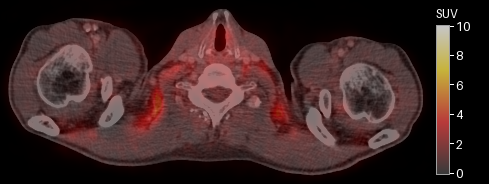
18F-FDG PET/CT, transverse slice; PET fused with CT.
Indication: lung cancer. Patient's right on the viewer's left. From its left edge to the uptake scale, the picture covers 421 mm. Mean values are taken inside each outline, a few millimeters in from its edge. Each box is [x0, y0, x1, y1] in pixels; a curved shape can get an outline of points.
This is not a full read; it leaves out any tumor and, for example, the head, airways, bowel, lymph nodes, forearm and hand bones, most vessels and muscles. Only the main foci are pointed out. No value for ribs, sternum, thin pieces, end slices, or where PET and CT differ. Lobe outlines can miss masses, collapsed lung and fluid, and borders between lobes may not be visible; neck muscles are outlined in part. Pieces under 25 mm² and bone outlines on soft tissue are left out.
Lower neck.
[{"structure": "left lobe of the thyroid", "location": "[242, 49, 247, 57]"}, {"structure": "right lobe of the thyroid", "location": "[190, 48, 196, 58]"}, {"structure": "left paraspinal muscles (part)", "location": "[222, 111, 250, 141]", "uptake": "mean SUV 1.0"}, {"structure": "right paraspinal muscles (part)", "location": "[176, 110, 204, 138]", "uptake": "mean SUV 1.0"}, {"structure": "left clavicle", "location": "[306, 107, 335, 146]", "uptake": "mean SUV 0.7"}, {"structure": "right clavicle", "location": "[98, 95, 123, 127]", "uptake": "mean SUV 0.5"}, {"structure": "left humerus", "location": "[340, 64, 394, 122]", "uptake": "mean SUV 0.5"}, {"structure": "right humerus", "location": "[37, 45, 91, 107]", "uptake": "mean SUV 0.5"}, {"structure": "left scapula", "location": "[369, 128, 398, 148] and [319, 91, 330, 123]", "uptake": "mean SUV 0.5"}, {"structure": "right scapula", "location": "[29, 114, 58, 135] and [102, 77, 111, 108]", "uptake": "mean SUV 0.6"}, {"structure": "vertebrae (parts of three levels)", "location": "[205, 63, 230, 73] and outline 202,74 208,77 232,74 237,87 250,82 255,82 256,86 245,90 241,101 223,113 214,127 208,111 194,104 186,89 176,87 179,82 189,82 195,87 and [248, 96, 258, 106]", "uptake": "mean SUV 1.4"}]
There is a focus of increased uptake in the lower neck, far right of the midline (SUV up to 4.6 here), at [153, 93, 161, 115]. Focal uptake in the lower neck, far left of the midline, at [276, 109, 280, 115]: SUV up to 4.2 here.